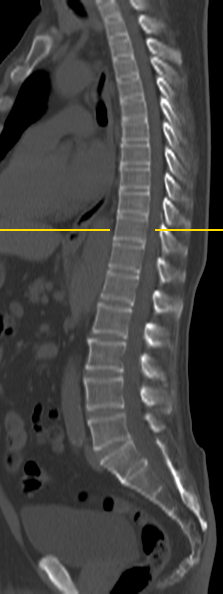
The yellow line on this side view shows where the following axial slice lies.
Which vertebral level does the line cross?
The line runs through the body of T11.
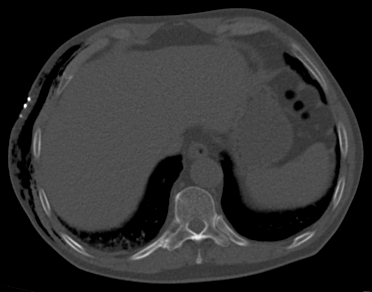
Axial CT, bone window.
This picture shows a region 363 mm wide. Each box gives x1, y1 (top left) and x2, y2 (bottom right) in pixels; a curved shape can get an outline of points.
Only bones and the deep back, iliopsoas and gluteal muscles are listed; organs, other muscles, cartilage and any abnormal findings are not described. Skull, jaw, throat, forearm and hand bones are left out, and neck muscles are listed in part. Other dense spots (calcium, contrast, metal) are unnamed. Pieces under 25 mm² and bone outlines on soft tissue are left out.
Labeled structures:
Part of T10: x1=196 y1=254 x2=201 y2=262
T11 vertebra: x1=167 y1=186 x2=229 y2=250
Left 7th rib: x1=294 y1=48 x2=326 y2=88
Left 8th rib: x1=337 y1=122 x2=347 y2=155
Left 9th rib: x1=334 y1=177 x2=344 y2=207
Left 10th rib: x1=288 y1=231 x2=315 y2=247
Left 11th rib: outline 219,216 228,228 239,237 247,240 249,245 237,244 230,240 217,225
Right 7th rib: x1=57 y1=73 x2=70 y2=92
Right 8th rib: x1=34 y1=128 x2=39 y2=156
Right 9th rib: x1=39 y1=188 x2=49 y2=215
Right 10th rib: x1=62 y1=233 x2=90 y2=256
Right 11th rib: outline 168,230 171,234 164,247 160,246 141,258 128,259 158,240
Left deep back muscles: x1=203 y1=243 x2=264 y2=264
Right deep back muscles: x1=142 y1=245 x2=195 y2=269